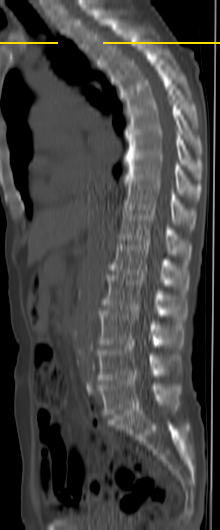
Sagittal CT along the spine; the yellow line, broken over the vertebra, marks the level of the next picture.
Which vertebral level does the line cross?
The slice is at T4.
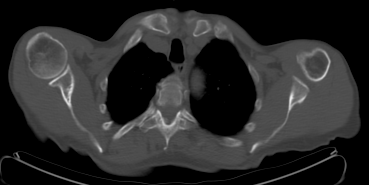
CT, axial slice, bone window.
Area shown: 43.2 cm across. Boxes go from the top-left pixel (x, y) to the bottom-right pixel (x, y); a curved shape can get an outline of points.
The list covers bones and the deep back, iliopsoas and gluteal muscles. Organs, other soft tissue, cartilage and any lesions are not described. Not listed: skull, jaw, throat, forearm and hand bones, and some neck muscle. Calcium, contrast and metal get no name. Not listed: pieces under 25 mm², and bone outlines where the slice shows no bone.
Structures:
- Part of T3: (162, 76) to (181, 88)
- T4 vertebra: (157, 89) to (181, 105)
- Part of T5: outline (157, 111) (167, 125) (179, 112) (180, 117) (190, 123) (191, 127) (175, 131) (166, 145) (164, 135) (156, 127) (146, 131) (140, 129)
- Left 1st rib: (215, 26) to (232, 41)
- Left 2nd rib: (248, 64) to (258, 81)
- Left 3rd rib: (255, 99) to (261, 110)
- Left 4th rib: (245, 123) to (254, 131)
- Left 5th rib: (222, 137) to (241, 146) and (185, 112) to (195, 122)
- Right 1st rib: (124, 32) to (141, 51)
- Right 2nd rib: (100, 78) to (106, 90)
- Right 3rd rib: (100, 104) to (105, 113)
- Right 4th rib: (103, 122) to (111, 129)
- Right 5th rib: outline (152, 104) (152, 112) (139, 125) (133, 126) (117, 138) (113, 137) (123, 126) (146, 112)
- Sternum: (187, 18) to (195, 23)
- Left clavicle: (193, 19) to (211, 36)
- Right clavicle: (141, 14) to (169, 33)
- Left humerus: (297, 48) to (330, 81)
- Right humerus: (26, 32) to (67, 79)
- Left scapula: outline (294, 77) (308, 88) (304, 99) (290, 110) (285, 123) (272, 137) (251, 151) (255, 143) (267, 139) (284, 122)
- Right scapula: outline (67, 64) (74, 77) (71, 95) (74, 116) (91, 131) (101, 151) (77, 125) (58, 89) (48, 84)
- Left deep back muscles: (171, 132) to (195, 152)
- Right deep back muscles: (138, 129) to (163, 151)